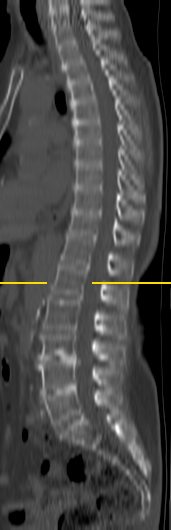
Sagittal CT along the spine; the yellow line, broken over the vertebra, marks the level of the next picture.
The line runs through the body of L1.
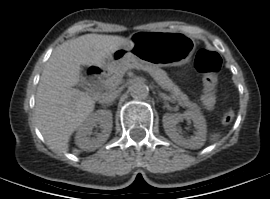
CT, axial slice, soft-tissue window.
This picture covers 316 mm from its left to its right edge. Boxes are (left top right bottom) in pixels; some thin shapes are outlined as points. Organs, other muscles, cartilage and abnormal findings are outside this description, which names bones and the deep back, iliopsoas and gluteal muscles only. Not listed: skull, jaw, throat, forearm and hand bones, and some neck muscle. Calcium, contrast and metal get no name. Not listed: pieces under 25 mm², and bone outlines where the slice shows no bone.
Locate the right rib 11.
At (65 154 77 160).
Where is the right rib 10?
At (36 129 42 140).
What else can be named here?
Right rib 7: (43 52 49 61)
L1: (106 101 168 149)
Right paraspinal muscles: (85 151 134 173)
Left rib 9: (239 84 242 92)
Left paraspinal muscles: (144 147 188 172)
Left rib 11: (202 145 214 153)
Right rib 9: (30 96 33 107)
Left rib 8: (231 66 236 73)
Left rib 7: (215 40 223 51)
Left rib 10: (234 115 240 128)
Right rib 8: (34 74 38 83)